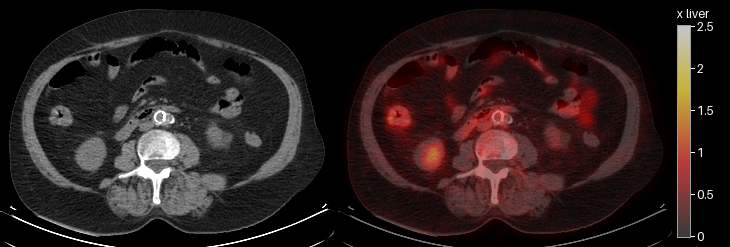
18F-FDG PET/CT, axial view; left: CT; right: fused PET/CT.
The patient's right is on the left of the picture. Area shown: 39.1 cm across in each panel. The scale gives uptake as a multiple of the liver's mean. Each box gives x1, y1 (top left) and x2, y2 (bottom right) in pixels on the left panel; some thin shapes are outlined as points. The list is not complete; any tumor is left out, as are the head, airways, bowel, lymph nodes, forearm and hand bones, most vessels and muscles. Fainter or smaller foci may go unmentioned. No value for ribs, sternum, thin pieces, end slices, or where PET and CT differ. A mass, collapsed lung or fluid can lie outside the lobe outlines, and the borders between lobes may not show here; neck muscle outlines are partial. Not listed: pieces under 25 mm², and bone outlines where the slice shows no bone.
The slice passes through the abdomen.
The left kidney is at x1=205 y1=125 x2=227 y2=146. The right kidney is at x1=75 y1=137 x2=106 y2=171. Aorta at x1=154 y1=110 x2=171 y2=124. The inferior vena cava is at x1=139 y1=122 x2=153 y2=130. Left deep back muscles x1=162 y1=178 x2=207 y2=214: mean uptake 0.3 times the liver's. The right deep back muscles are at x1=108 y1=180 x2=151 y2=214, mean uptake 0.3 times the liver's. The left psoas is at x1=182 y1=137 x2=197 y2=166, mean uptake 0.2 times the liver's. Right psoas, x1=116 y1=142 x2=134 y2=169, mean uptake 0.3 times the liver's. Vertebra, outline 153,131 167,133 178,144 177,153 170,159 153,158 143,161 155,174 168,169 168,175 160,180 158,203 153,201 154,187 150,177 138,174 119,177 140,166 139,140, mean uptake 0.8 times the liver's.